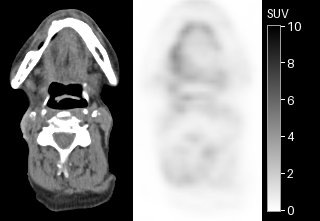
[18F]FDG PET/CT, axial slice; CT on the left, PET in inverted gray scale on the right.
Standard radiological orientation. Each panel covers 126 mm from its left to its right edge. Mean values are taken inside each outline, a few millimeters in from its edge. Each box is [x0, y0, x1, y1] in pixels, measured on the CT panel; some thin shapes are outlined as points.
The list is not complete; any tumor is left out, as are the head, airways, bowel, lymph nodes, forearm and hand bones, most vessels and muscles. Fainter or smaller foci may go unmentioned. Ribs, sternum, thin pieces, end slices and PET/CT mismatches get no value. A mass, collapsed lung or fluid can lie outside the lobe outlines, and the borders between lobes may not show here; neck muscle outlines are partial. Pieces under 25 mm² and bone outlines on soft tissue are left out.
Level of the middle cervical spine.
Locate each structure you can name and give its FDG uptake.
The cervical vertebrae (parts of three levels) are at [57, 111, 69, 116] and [37, 117, 90, 152] and [54, 147, 67, 169], SUVmean about 0.6.
Focal uptake at the level of the middle of the neck, over 4 cm in front of the spine, at [36, 24, 65, 80]: peak SUV 4.4 in this picture. There is a focus of increased uptake at the level of the middle of the neck, over 4 cm in front of the spine, near the midline (peak SUV 2.9 in this picture), at [67, 26, 77, 33].